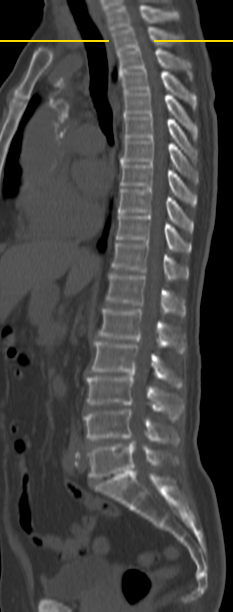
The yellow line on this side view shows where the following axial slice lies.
The slice is at T2.
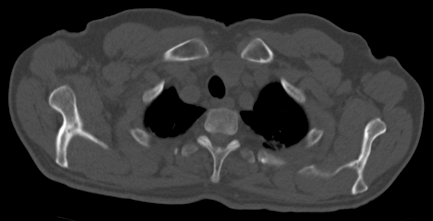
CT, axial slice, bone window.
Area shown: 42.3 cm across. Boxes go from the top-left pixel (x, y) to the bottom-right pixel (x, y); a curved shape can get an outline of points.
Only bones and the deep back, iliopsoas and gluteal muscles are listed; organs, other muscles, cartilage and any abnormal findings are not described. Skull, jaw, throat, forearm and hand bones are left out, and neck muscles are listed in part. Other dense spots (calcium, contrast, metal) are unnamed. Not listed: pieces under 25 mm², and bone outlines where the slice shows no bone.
[{"structure": "T2 vertebra", "location": "(204, 107) to (237, 134) and outline (199, 137) (215, 147) (240, 144) (237, 148) (231, 149) (221, 161) (217, 182) (211, 180) (215, 160) (210, 150) (198, 142)"}, {"structure": "part of T3", "location": "(242, 150) to (254, 162) and (182, 144) to (197, 154)"}, {"structure": "left 1st rib", "location": "(281, 80) to (304, 102)"}, {"structure": "left 2nd rib", "location": "(307, 129) to (321, 146)"}, {"structure": "left 3rd rib", "location": "(258, 152) to (283, 163)"}, {"structure": "right 1st rib", "location": "(142, 81) to (163, 103)"}, {"structure": "right 2nd rib", "location": "(131, 129) to (149, 146)"}, {"structure": "left clavicle", "location": "(241, 38) to (273, 63)"}, {"structure": "right clavicle", "location": "(162, 38) to (207, 61)"}, {"structure": "left scapula", "location": "outline (373, 118) (383, 121) (386, 129) (371, 144) (363, 173) (365, 190) (351, 192) (356, 173) (350, 168) (333, 176) (302, 171) (313, 166) (322, 173) (332, 173) (341, 164) (356, 158) (364, 127)"}, {"structure": "right scapula", "location": "outline (62, 85) (73, 91) (85, 128) (106, 147) (74, 138) (67, 148) (67, 167) (59, 165) (55, 159) (55, 138) (63, 118) (48, 101) (51, 92)"}, {"structure": "left deep back muscles", "location": "(224, 155) to (257, 179)"}, {"structure": "right deep back muscles", "location": "(176, 149) to (210, 176)"}]